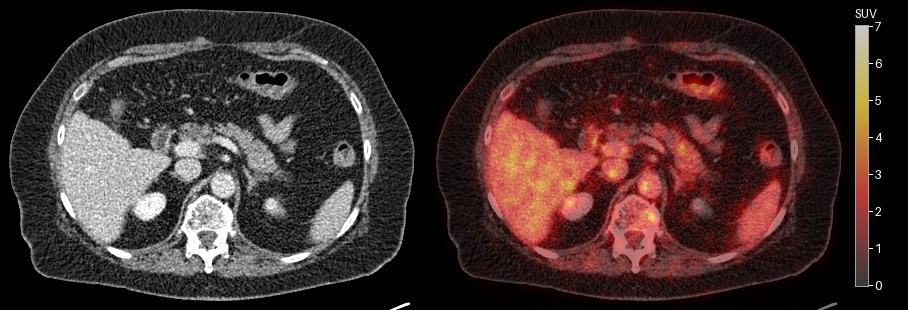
PET/CT with FDG, axial view; CT on the left, PET fused with CT on the right.
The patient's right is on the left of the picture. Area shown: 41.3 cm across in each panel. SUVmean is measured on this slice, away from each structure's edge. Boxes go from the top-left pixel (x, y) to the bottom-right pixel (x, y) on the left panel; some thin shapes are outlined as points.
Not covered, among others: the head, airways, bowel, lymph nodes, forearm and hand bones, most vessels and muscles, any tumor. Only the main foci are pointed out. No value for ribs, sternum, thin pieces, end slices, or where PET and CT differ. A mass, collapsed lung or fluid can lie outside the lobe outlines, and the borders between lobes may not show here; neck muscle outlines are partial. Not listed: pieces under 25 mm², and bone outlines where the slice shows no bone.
The slice passes through the abdomen.
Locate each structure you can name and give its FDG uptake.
Left adrenal gland: (243, 167) to (265, 191). The right adrenal gland is at (170, 172) to (184, 180). Left kidney at (263, 197) to (284, 214). Right kidney at (133, 192) to (165, 220). Liver (60, 111) to (170, 242): SUVmean 3.1. Pancreas, outline (228, 123) (249, 131) (254, 140) (261, 141) (272, 152) (282, 176) (254, 170) (237, 140) (214, 128) (217, 124) and (179, 123) to (212, 143), SUVmean 2.2, below the liver. Spleen (310, 181) to (353, 240): SUVmean 2.5, below the liver. Aorta (211, 172) to (235, 197): SUVmean 3.0, similar to the liver. Inferior vena cava, (174, 158) to (201, 180), SUVmean 3.0, similar to the liver. Portal and splenic vein, (174, 140) to (202, 156) and (208, 135) to (238, 153), SUVmean 2.2, below the liver. The left deep back muscles are at (214, 251) to (273, 276), SUVmean 1.1. Right deep back muscles (142, 249) to (201, 273): SUVmean 1.4. Vertebrae (parts of two levels) (182, 195) to (232, 256) and (191, 248) to (222, 271): SUVmean 2.3. Right ribs: (74, 84) to (84, 97) and (59, 124) to (64, 142) and (60, 192) to (73, 216) and (108, 248) to (130, 257). Left ribs: (351, 94) to (361, 111) and (365, 140) to (369, 159) and (337, 207) to (358, 236) and (283, 252) to (309, 262).